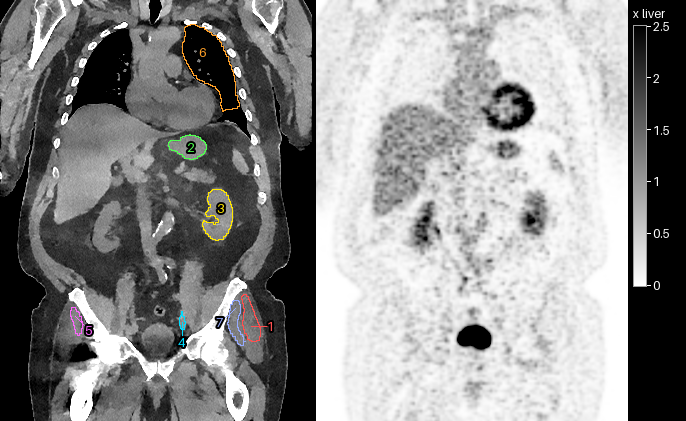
18F-FDG PET/CT, coronal reformat; left: CT; right: PET, darker meaning more uptake.
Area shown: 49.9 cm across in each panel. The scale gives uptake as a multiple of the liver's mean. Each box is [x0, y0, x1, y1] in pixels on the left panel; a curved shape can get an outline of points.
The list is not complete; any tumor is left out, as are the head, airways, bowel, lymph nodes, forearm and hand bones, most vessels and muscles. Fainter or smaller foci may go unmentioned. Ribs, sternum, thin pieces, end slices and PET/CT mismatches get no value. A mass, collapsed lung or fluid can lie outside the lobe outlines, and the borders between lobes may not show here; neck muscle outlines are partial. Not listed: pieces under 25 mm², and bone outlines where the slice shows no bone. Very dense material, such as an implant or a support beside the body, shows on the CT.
The plane lies in the middle of the trunk.
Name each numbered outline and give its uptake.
1: left gluteus medius, about 0.3 x liver
2: stomach with its contents, about 1.1 x liver
3: left kidney, about 1.2 x liver
4: left iliac vein
5: right gluteus minimus, about 0.2 x liver
6: upper lobe of the left lung, about 0.2 x liver
7: left gluteus minimus, about 0.2 x liver
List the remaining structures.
Bladder: [146, 324, 173, 350]; peak above the display maximum of 2.5 x liver
Right kidney: [91, 200, 118, 251]; about 1.3 x liver
Liver: [54, 102, 171, 223]; mean uptake on this slice 1.0 times the whole liver's mean
Lower lobe of the left lung: outline 238,107 245,115 246,128 249,135 240,128 235,120 219,119 224,111 237,109
Lower lobe of the right lung: outline 74,97 111,101 86,101 85,103 77,105 71,113 72,100
Middle lobe of the right lung: [74, 79, 128, 108]; about 0.2 x liver
Upper lobe of the right lung: [77, 29, 130, 84]; about 0.2 x liver
Pancreas: [183, 167, 215, 183]; about 0.5 x liver
Spleen: [232, 149, 248, 173]; about 0.8 x liver
Left lobe of the thyroid: [160, 0, 171, 16]; about 0.5 x liver
Right lobe of the thyroid: [138, 0, 148, 19]; about 0.6 x liver
Heart muscle: outline 190,85 204,86 210,91 213,97 213,114 206,123 196,128 173,128 164,119 163,105 170,112 171,118 178,124 193,124 201,120 207,110 208,102 201,91 188,90 182,93 179,91 183,86; about 2.3 x liver
Right atrium: [126, 80, 160, 121]; about 0.9 x liver
Left ventricle: [163, 91, 207, 123]; about 1.3 x liver
Right ventricle: [154, 109, 163, 121]
Aorta: [138, 27, 179, 98] and [152, 211, 173, 248]; about 0.8 x liver
Left common iliac artery: [163, 257, 174, 269]
Left iliac artery: [173, 294, 179, 299]
Right iliac artery: [157, 267, 166, 283] and [130, 309, 136, 328]; about 0.6 x liver
Right external iliac vein: [124, 326, 137, 336]
IVC: [138, 186, 153, 259]; about 0.8 x liver
Portal or splenic vein: [119, 155, 146, 180] and [175, 166, 184, 173]; about 0.6 x liver
Pulmonary artery: [163, 55, 180, 75]; about 0.8 x liver
Left iliopsoas muscle: [179, 262, 229, 329]; about 0.2 x liver
Right iliopsoas muscle: [86, 279, 130, 334]; about 0.3 x liver
Left pelvic bone around the acetabulum: outline 235,277 243,281 246,288 239,291 229,304 221,339 204,341 199,349 199,356 194,359 188,359 187,355 177,356 188,337 203,329 213,318 218,307 225,299 230,281; about 0.4 x liver
Left pubis: [157, 357, 175, 380]; about 0.6 x liver
Right pelvic bone: outline 74,289 82,291 93,315 108,334 126,337 126,340 140,352 140,355 145,360 153,364 154,362 156,370 151,378 147,380 148,377 135,356 129,356 121,363 111,364 104,363 99,359 94,345 96,340 79,307 69,299 68,294; about 0.4 x liver
Left femur: outline 210,339 223,342 223,345 228,350 228,360 226,361 229,368 239,380 242,380 247,389 248,405 242,420 235,420 227,408 224,372 219,366 207,364 201,358 202,346; about 0.3 x liver
Right femur: [69, 372, 93, 420] and [98, 344, 111, 361]; about 0.2 x liver
Left humerus: [252, 0, 282, 31]; about 0.3 x liver
Right humerus: [29, 0, 64, 68]; about 0.3 x liver
Right scapula: [71, 0, 80, 4]
Right ribs: [114, 22, 126, 28] and [100, 30, 107, 35] and [88, 42, 95, 49] and [80, 59, 85, 66] and [71, 77, 78, 85] and [65, 95, 71, 104] and [61, 112, 67, 124] and [53, 139, 59, 148] and [52, 167, 58, 175]
Left ribs: [183, 20, 195, 24] and [202, 22, 211, 28] and [216, 32, 225, 39] and [228, 49, 234, 56] and [233, 66, 240, 76] and [239, 90, 245, 98] and [244, 111, 250, 120] and [251, 135, 256, 145] and [254, 165, 259, 175]
On PET there is increased uptake at [210, 214, 218, 225], in or next to the left kidney (peak above the display maximum of 2.5 x liver). On PET there is increased uptake at [101, 225, 108, 230], [102, 235, 111, 240] and [106, 216, 112, 221], in or next to the right kidney (highest among them: peak above the display maximum of 2.5 x liver).